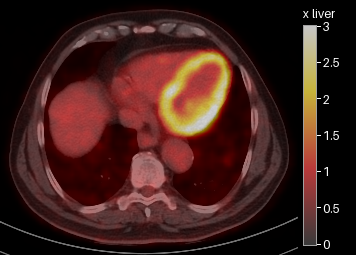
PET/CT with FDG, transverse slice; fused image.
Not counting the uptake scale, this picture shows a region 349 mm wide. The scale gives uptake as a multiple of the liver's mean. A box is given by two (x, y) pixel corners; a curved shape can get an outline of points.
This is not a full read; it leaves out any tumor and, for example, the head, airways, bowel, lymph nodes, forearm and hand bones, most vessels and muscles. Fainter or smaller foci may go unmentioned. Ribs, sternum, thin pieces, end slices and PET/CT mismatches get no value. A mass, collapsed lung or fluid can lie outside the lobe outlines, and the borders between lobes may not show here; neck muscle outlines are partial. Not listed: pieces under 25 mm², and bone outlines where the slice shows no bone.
Lower chest and upper abdomen.
[{"structure": "liver", "location": "(49, 83)-(107, 155)", "uptake": "mean uptake on this slice 0.9 times the whole liver's mean"}, {"structure": "left lower lobe", "location": "(173, 98)-(250, 205)", "uptake": "mean uptake 0.4 times the liver's"}, {"structure": "right lower lobe", "location": "(44, 112)-(136, 205)", "uptake": "mean uptake 0.4 times the liver's"}, {"structure": "right middle lobe", "location": "outline (102, 42) (110, 43) (97, 54) (87, 73) (64, 84) (48, 100) (50, 85) (63, 62) (76, 49)", "uptake": "mean uptake 0.2 times the liver's"}, {"structure": "left upper lobe", "location": "(227, 67)-(247, 102)"}, {"structure": "myocardium", "location": "outline (207, 54) (219, 57) (226, 66) (228, 84) (223, 102) (203, 128) (188, 134) (174, 132) (160, 118) (158, 101) (186, 66)", "uptake": "mean uptake 2.7 times the liver's"}, {"structure": "right atrium", "location": "(113, 79)-(149, 119)", "uptake": "mean uptake 0.9 times the liver's"}, {"structure": "left ventricle", "location": "(167, 61)-(221, 125)", "uptake": "mean uptake 1.3 times the liver's"}, {"structure": "right ventricle", "location": "(131, 51)-(203, 101)", "uptake": "mean uptake 0.9 times the liver's"}, {"structure": "aorta", "location": "(162, 139)-(193, 173)", "uptake": "mean uptake 0.8 times the liver's"}, {"structure": "inferior vena cava", "location": "(120, 108)-(142, 128)"}, {"structure": "left deep back muscles", "location": "(151, 204)-(190, 224)", "uptake": "mean uptake 0.3 times the liver's"}, {"structure": "right deep back muscles", "location": "(101, 205)-(142, 224)", "uptake": "mean uptake 0.3 times the liver's"}, {"structure": "vertebrae (parts of two levels)", "location": "(131, 156)-(164, 187) and (118, 192)-(175, 209) and (145, 208)-(149, 215)", "uptake": "mean uptake 0.6 times the liver's"}, {"structure": "right ribs", "location": "(42, 79)-(49, 106) and (38, 122)-(43, 146) and (46, 168)-(63, 198) and (81, 204)-(107, 212)"}, {"structure": "left ribs", "location": "(241, 67)-(250, 93) and (251, 109)-(257, 133) and (241, 151)-(250, 178) and (188, 204)-(218, 212)"}]